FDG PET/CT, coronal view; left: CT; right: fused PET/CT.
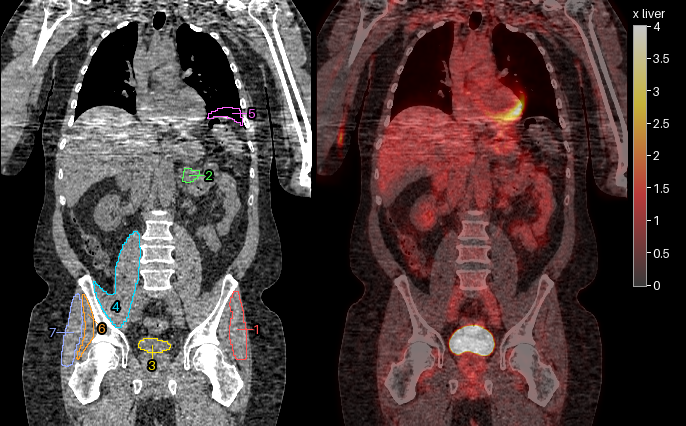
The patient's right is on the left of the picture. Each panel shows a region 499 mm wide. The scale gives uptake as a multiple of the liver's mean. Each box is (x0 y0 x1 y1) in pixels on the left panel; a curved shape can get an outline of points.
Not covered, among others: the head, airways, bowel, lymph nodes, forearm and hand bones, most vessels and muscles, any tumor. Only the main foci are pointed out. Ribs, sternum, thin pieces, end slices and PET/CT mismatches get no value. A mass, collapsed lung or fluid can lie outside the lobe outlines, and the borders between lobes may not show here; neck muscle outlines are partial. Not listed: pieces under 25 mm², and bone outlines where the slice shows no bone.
The plane lies in the middle of the trunk.
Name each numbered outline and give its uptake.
1: left gluteus medius, about 0.3 x liver
2: pancreas, about 0.8 x liver
3: bladder, peak above the display maximum of 4 x liver
4: right iliopsoas muscle, about 0.3 x liver
5: lower lobe of the left lung, about 0.1 x liver
6: right gluteus minimus, about 0.4 x liver
7: right gluteus medius, about 0.3 x liver
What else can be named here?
Left adrenal: (178 182 185 192)
Right kidney: (93 196 120 232)
Liver: (63 107 158 208); here 1.0 times the whole liver's mean
Lower lobe of the right lung: outline 97,100 118,102 121,105 134,108 134,113 132,115 113,106 95,106 82,112 75,121 77,105
Middle lobe of the right lung: (77 82 134 107); about 0.3 x liver
Upper lobe of the left lung: (177 26 239 112); about 0.3 x liver
Upper lobe of the right lung: (83 25 135 84); about 0.3 x liver
Stomach with its contents: (166 136 204 164); about 1.0 x liver
Heart muscle: outline 183,88 193,88 198,92 204,102 205,112 198,125 182,132 173,129 171,122 187,124 197,116 197,101 187,94 181,94; about 1.6 x liver
Left atrium: (152 88 179 119); about 1.2 x liver
Right atrium: (136 94 159 123); about 1.0 x liver
Left ventricle: (171 95 196 123); about 1.6 x liver
Aorta: (158 161 174 208) and (147 45 174 68); about 0.9 x liver
Left iliac vein: (165 291 182 327); about 1.0 x liver
Right iliac vein: (131 287 143 321); about 1.0 x liver
IVC: (130 168 148 205) and (141 123 156 141); about 1.0 x liver
Portal or splenic vein: (118 155 129 166) and (179 173 182 178)
Pulmonary artery: (151 63 178 80); about 1.0 x liver
Left gluteus minimus: (218 306 232 361); about 0.4 x liver
Left iliopsoas muscle: (174 224 221 325); about 0.3 x liver
Left iliac bone and acetabulum: outline 227,272 234,278 236,284 222,307 217,321 217,327 215,328 217,347 204,346 191,350 187,356 189,368 185,369 183,366 183,345 190,336 192,329 207,317 218,302 222,281; about 0.3 x liver
Left ischiopubic ramus: (168 379 175 394)
Right iliac bone and acetabulum: outline 86,274 91,278 93,295 99,308 107,320 115,328 119,329 128,345 125,368 122,368 122,357 117,350 113,350 109,346 96,346 96,343 93,342 97,333 96,319 86,294 77,282 79,278; about 0.3 x liver
Right ischiopubic ramus: (132 379 140 394)
Left clavicle: (216 0 222 3)
Left femur: (193 344 242 406); about 0.2 x liver
Right femur: (68 343 118 405); about 0.2 x liver
Left humerus: outline 250,0 273,0 276,4 276,14 274,16 276,30 310,129 310,169 307,173 310,180 309,186 300,185 302,151 299,138 268,41 258,23 250,17 247,11; about 0.2 x liver
Right humerus: outline 43,0 70,0 71,9 67,17 57,23 31,69 44,19; about 0.2 x liver
Left scapula: (227 0 245 11); about 0.3 x liver
Right scapula: (78 0 90 3)
Vertebrae (parts of four levels): (152 209 166 214) and (141 221 171 239) and (140 244 173 263) and (141 269 173 289); about 0.6 x liver
Right ribs: (117 20 128 28) and (101 31 109 37) and (90 47 95 55) and (82 64 86 74) and (75 83 81 91) and (71 100 76 107) and (68 116 73 125) and (60 138 64 148) and (59 168 61 178) and (60 195 64 204)
Left ribs: (190 25 201 30) and (211 32 217 39) and (222 47 228 53) and (230 63 235 71) and (235 79 240 87) and (240 100 245 107) and (243 117 248 126) and (247 141 252 150) and (250 167 253 176) and (249 195 252 204)
On PET there is increased uptake at (132 325 178 355), in or next to the bladder (peak above the display maximum of 4 x liver). The bladder's uptake reaches beyond its CT outline.